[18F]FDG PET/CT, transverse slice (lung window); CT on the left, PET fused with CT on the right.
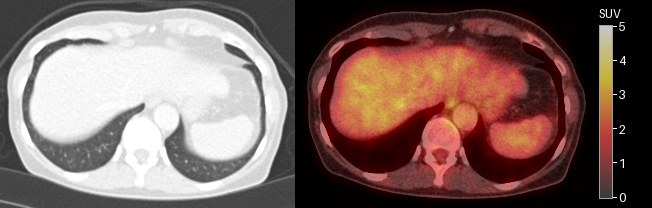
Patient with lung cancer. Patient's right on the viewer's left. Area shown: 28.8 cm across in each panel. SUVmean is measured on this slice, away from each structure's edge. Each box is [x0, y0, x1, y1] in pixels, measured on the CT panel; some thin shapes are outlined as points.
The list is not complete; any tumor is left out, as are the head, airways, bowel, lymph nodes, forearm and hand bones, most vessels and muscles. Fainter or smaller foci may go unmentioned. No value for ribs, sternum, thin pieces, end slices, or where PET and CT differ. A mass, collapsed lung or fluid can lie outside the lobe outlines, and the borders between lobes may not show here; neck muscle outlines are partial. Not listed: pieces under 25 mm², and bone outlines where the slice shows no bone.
Level of the lung bases and upper abdomen.
Structures:
Liver: [32, 47, 226, 136]; SUVmean 2.6
Left lower lobe: outline 247,56 262,77 265,105 262,139 251,158 236,172 219,180 190,180 170,163 164,146 164,140 177,129 180,116 188,146 209,159 240,156 257,139 260,93 254,76 243,67; SUVmean 0.7
Right lower lobe: outline 49,44 60,47 40,64 29,99 32,126 43,136 60,142 82,139 99,130 121,111 143,104 143,109 132,115 123,127 111,158 96,169 70,172 56,166 33,143 24,123 23,93 32,72 33,59; SUVmean 0.7
Right middle lobe: [53, 37, 103, 47]
Left upper lobe: [224, 44, 246, 58]
Spleen: [190, 114, 251, 156]; SUVmean 2.2
Stomach: [180, 94, 206, 118]
Aorta: [153, 105, 177, 130]; SUVmean 2.4
Inferior vena cava: [115, 96, 142, 109]
Left deep back muscles: [146, 168, 186, 190]; SUVmean 0.8
Right deep back muscles: [95, 165, 136, 184]; SUVmean 0.8
Vertebrae (parts of two levels): [124, 117, 160, 160] and [126, 159, 156, 184]
Right ribs: [30, 42, 43, 56] and [20, 77, 26, 92] and [21, 124, 32, 146] and [115, 146, 121, 158] and [66, 173, 86, 180]
Left ribs: [226, 34, 245, 49] and [257, 60, 266, 75] and [266, 97, 269, 113] and [254, 139, 265, 160] and [160, 148, 167, 162] and [195, 182, 219, 189]